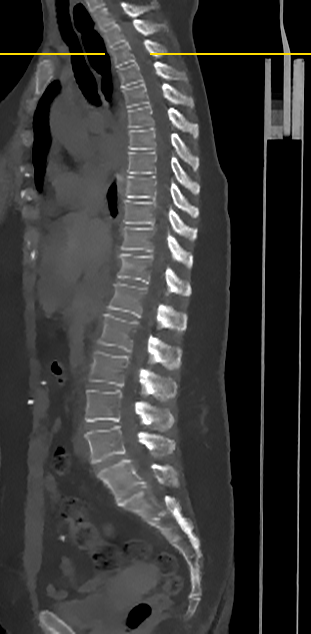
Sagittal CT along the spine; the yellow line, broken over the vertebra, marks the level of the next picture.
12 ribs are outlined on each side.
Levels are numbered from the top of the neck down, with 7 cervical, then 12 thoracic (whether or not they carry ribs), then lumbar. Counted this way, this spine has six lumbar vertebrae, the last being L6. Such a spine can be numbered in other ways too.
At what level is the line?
The line crosses the T3 vertebral body.
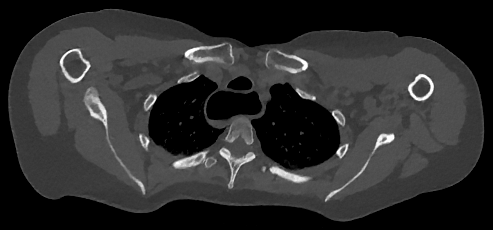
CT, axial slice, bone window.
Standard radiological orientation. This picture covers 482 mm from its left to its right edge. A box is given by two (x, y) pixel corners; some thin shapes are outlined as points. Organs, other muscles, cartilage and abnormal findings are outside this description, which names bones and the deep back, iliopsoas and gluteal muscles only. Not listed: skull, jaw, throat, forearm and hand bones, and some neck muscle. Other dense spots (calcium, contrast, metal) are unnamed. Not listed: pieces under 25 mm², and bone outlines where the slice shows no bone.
Anatomy:
T3 vertebra: (224, 118)-(253, 145) and (219, 152)-(255, 188)
Part of T4: (205, 157)-(216, 168) and (259, 166)-(266, 173) and (221, 149)-(229, 154) and (247, 152)-(253, 156)
Left 1st rib: (296, 88)-(314, 98)
Left 2nd rib: (332, 109)-(345, 125)
Left 3rd rib: (336, 144)-(348, 157)
Left 4th rib: outline (270, 163) (286, 172) (301, 176) (314, 176) (315, 178) (306, 182) (292, 182) (272, 173) (269, 170)
Right 1st rib: (178, 69)-(198, 82)
Right 2nd rib: (144, 93)-(155, 109)
Right 3rd rib: (139, 133)-(149, 149)
Right 4th rib: (168, 150)-(211, 168)
Left clavicle: (267, 49)-(307, 73)
Right clavicle: (185, 43)-(233, 64)
Left humerus: (408, 74)-(435, 100)
Right humerus: (59, 48)-(89, 82)
Left scapula: outline (382, 134) (393, 134) (392, 142) (380, 147) (365, 170) (353, 182) (327, 200) (331, 192) (347, 183) (362, 170) (373, 153) (377, 138)
Right scapula: outline (90, 89) (95, 89) (97, 99) (106, 109) (107, 134) (115, 153) (130, 174) (143, 184) (144, 193) (111, 151) (101, 123) (90, 116) (87, 108) (87, 92)
Left deep back muscles: (238, 164)-(269, 186)
Right deep back muscles: (201, 161)-(228, 182)